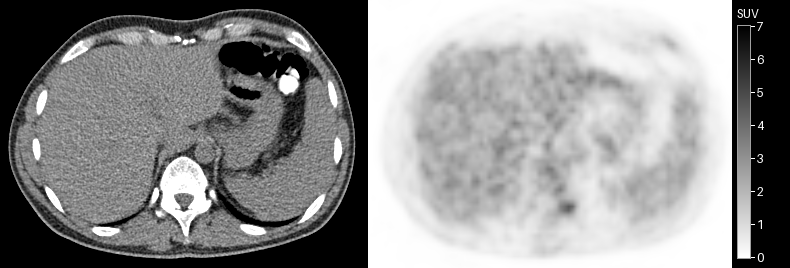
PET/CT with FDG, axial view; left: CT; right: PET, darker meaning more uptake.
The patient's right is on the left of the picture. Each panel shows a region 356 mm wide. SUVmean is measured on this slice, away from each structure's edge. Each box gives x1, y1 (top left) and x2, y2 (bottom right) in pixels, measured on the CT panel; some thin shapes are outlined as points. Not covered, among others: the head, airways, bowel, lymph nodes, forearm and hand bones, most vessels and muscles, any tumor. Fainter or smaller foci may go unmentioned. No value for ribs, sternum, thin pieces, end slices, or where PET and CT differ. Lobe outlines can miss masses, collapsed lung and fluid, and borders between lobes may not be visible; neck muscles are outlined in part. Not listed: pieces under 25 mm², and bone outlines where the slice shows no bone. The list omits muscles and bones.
Abdomen.
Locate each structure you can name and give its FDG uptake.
Anatomy and uptake:
- Liver: x1=39 y1=44 x2=224 y2=222; SUVmean 2.2
- Left lower lobe: x1=232 y1=210 x2=246 y2=220
- Spleen: x1=225 y1=78 x2=332 y2=220; SUVmean 2.0, similar to the liver
- Stomach: x1=216 y1=73 x2=281 y2=168; SUVmean 1.9, similar to the liver
- Aorta: x1=195 y1=140 x2=214 y2=162; SUVmean 1.9, similar to the liver